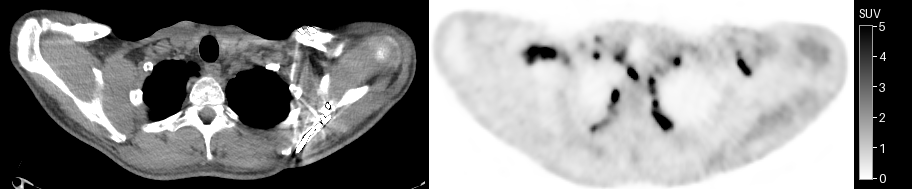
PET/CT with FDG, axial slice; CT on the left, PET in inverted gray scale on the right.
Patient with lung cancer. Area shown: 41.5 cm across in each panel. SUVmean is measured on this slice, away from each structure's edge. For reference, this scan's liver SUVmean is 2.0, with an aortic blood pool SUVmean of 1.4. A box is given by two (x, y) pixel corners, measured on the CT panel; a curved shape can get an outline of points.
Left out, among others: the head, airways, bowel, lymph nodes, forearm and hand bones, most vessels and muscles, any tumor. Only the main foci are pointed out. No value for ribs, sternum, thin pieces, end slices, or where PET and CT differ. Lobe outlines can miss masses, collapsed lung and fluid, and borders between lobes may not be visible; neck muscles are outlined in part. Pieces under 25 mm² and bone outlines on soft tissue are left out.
The slice passes through the thoracic inlet.
The left upper lobe is at (227, 66)-(289, 127), SUVmean 0.2, well below the liver. Right upper lobe, (142, 60)-(198, 119), SUVmean 0.3, well below the liver. The left thyroid lobe is at (215, 34)-(230, 53). The right thyroid lobe is at (192, 32)-(205, 45). The left deep back muscles are at (212, 129)-(243, 156), SUVmean 0.7. Right deep back muscles, (170, 126)-(202, 154), SUVmean 0.8. Left clavicle (296, 27)-(334, 51): SUVmean 1.0. Right clavicle (42, 20)-(108, 41): SUVmean 0.5. Left humerus at (376, 44)-(386, 63). The left scapula is at outline (326, 76) (329, 78) (325, 96) (328, 101) (337, 102) (349, 90) (366, 86) (368, 89) (354, 101) (337, 107) (298, 151) (295, 144) (289, 153) (284, 153) (285, 148) (304, 136) (313, 125) (315, 114) (324, 104) (318, 89) and (379, 37)-(399, 70) and (330, 40)-(356, 63), SUVmean 0.9. The right scapula is at outline (28, 19) (41, 25) (38, 37) (41, 57) (76, 97) (91, 100) (97, 89) (93, 70) (101, 74) (102, 108) (112, 125) (124, 135) (122, 140) (117, 141) (104, 128) (89, 120) (73, 99) (53, 82) (21, 64) (18, 35), SUVmean 0.4. Vertebrae (parts of two levels), (190, 77)-(223, 104) and outline (216, 106) (222, 108) (223, 114) (235, 126) (215, 130) (209, 136) (207, 148) (203, 133) (192, 123) (170, 129) (173, 122) (195, 107) (199, 108) (196, 114) (201, 123) (209, 125) (216, 116), SUVmean 1.4. Right ribs: (144, 63)-(152, 71) and (130, 91)-(142, 105) and (144, 114)-(180, 131). Left ribs at (266, 64)-(278, 70) and (289, 86)-(300, 98) and (226, 107)-(236, 117) and (279, 110)-(298, 125).
Focal uptake in the chest, left of the midline, next to the left upper lobe and the spine, at (223, 97)-(243, 131): peak above SUV 5, the top of the scale. There is a focus of increased uptake in the lower neck or upper chest, near the midline, next to the spine and the right upper lobe (peak above SUV 5, the top of the scale), at (198, 65)-(210, 79). There is a focus of increased uptake in the chest, right of the midline, next to the right upper lobe and the spine (peak above SUV 5, the top of the scale), at (180, 89)-(190, 110). A focus of increased uptake lies in the lower neck or upper chest, right of the midline, at (94, 44)-(129, 64); peak above SUV 5, the top of the scale. There is a focus of increased uptake in the lower neck or upper chest, left of the midline, next to the left upper lobe (peak above SUV 5, the top of the scale), at (241, 55)-(251, 66). There is a focus of increased uptake in the lower neck or upper chest, left of the midline (peak above SUV 5, the top of the scale), at (308, 52)-(322, 75).